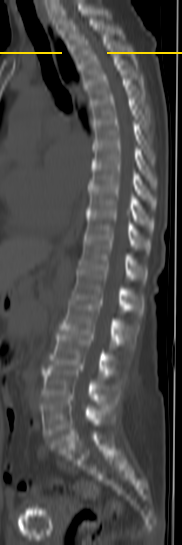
Sagittal CT along the spine; the yellow line, broken over the vertebra, marks the level of the next picture.
The line crosses the T3 vertebral body.
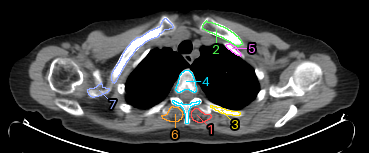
CT, axial slice, soft-tissue window.
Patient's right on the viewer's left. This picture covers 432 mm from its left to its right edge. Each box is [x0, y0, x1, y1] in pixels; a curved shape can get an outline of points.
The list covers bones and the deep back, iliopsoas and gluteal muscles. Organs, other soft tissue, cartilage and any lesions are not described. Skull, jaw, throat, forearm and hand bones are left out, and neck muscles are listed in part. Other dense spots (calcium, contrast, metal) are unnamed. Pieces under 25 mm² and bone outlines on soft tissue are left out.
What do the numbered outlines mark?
1: left deep back muscles
2: left clavicle
3: left 4th rib
4: T3 vertebra
5: left 1st rib
6: right deep back muscles
7: right clavicle
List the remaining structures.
Part of T4: [201, 106, 209, 113] and [163, 108, 168, 113] and [174, 98, 180, 102]
Left 2nd rib: [255, 70, 262, 79]
Left 3rd rib: [257, 90, 264, 100]
Right 1st rib: [134, 50, 148, 66]
Right 2nd rib: [117, 84, 124, 93]
Right 3rd rib: [122, 105, 130, 111]
Right 4th rib: [148, 107, 158, 113]
Left humerus: [291, 61, 321, 94]
Right humerus: [48, 59, 82, 93]
Left scapula: [269, 79, 302, 96] and [276, 106, 298, 125]
Right scapula: [57, 99, 81, 113] and [96, 75, 101, 83]